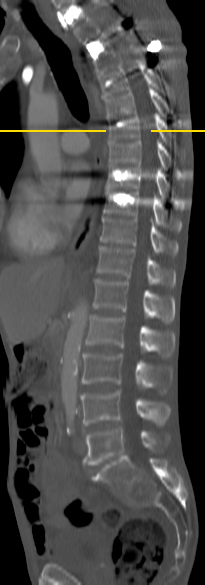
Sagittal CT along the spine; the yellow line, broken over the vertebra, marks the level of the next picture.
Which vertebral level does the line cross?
The line runs through the body of T7.
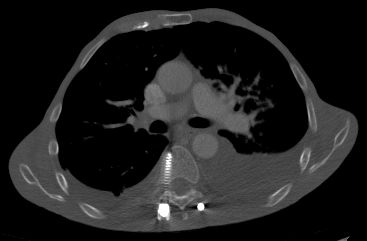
Axial CT, bone window.
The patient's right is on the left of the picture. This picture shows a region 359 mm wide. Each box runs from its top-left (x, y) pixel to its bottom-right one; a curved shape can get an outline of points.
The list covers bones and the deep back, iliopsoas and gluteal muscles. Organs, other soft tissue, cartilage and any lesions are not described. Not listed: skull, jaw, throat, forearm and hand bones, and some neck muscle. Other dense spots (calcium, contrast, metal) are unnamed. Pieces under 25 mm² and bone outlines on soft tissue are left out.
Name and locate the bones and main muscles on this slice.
Anatomy:
- T7 vertebra: (163, 146) to (197, 182) and (164, 191) to (202, 208)
- Sternum: (157, 13) to (192, 25)
- Left scapula: outline (347, 121) (349, 127) (344, 140) (321, 165) (309, 172) (312, 165) (322, 160) (330, 152) (335, 136)
- Right scapula: outline (21, 164) (30, 169) (46, 191) (60, 195) (64, 200) (52, 198) (37, 185) (27, 182) (21, 174) (19, 168)
- Left deep back muscles: (192, 213) to (221, 221)
- Right deep back muscles: (134, 213) to (173, 230)
- Right ribs: (80, 40) to (103, 68) and (50, 103) to (60, 121) and (49, 142) to (57, 155) and (57, 172) to (68, 193) and (80, 203) to (105, 218)
- Left ribs: (291, 65) to (307, 90) and (308, 102) to (316, 124) and (300, 148) to (310, 171) and (264, 185) to (290, 205)